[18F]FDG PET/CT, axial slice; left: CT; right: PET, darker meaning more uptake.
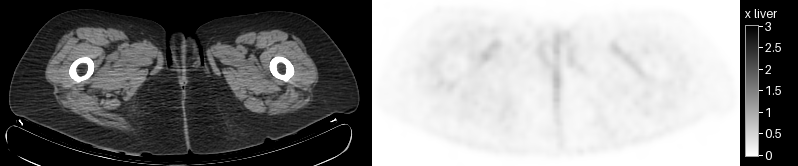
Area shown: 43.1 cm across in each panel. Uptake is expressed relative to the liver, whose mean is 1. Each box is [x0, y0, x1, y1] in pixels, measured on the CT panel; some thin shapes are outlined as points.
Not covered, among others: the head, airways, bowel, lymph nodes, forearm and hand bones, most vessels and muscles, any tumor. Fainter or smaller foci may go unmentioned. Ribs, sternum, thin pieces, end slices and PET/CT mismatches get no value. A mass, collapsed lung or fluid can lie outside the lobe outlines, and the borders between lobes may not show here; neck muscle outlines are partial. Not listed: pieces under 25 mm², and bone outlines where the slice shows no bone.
Level of the upper thighs, below the pelvic bones.
Left gluteus maximus [271, 92, 301, 113]: mean uptake 0.2 times the liver's. Right gluteus maximus [62, 91, 123, 126]: mean uptake 0.2 times the liver's. The left femur is at [270, 56, 293, 81], mean uptake 0.1 times the liver's. The right femur is at [69, 57, 93, 81], mean uptake 0.2 times the liver's.